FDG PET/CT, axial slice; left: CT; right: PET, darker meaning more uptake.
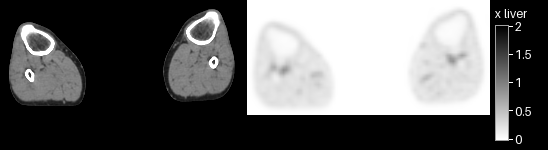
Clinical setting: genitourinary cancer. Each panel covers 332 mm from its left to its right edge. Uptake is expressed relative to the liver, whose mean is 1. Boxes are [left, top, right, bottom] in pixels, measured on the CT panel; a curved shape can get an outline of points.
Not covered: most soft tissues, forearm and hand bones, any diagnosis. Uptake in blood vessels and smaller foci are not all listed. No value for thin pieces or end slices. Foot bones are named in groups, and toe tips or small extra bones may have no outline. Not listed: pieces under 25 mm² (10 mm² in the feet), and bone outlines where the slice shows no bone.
The slice passes through the lower legs.
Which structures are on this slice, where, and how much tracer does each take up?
[{"structure": "left fibula", "location": "[209, 57, 217, 68]"}, {"structure": "right fibula", "location": "[25, 69, 34, 81]"}, {"structure": "left tibia", "location": "[186, 11, 219, 45]", "uptake": "mean uptake 0.1 times the liver's"}, {"structure": "right tibia", "location": "[21, 25, 54, 55]", "uptake": "mean uptake 0.1 times the liver's"}]